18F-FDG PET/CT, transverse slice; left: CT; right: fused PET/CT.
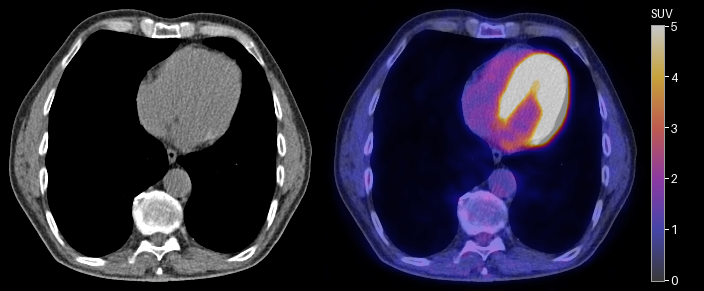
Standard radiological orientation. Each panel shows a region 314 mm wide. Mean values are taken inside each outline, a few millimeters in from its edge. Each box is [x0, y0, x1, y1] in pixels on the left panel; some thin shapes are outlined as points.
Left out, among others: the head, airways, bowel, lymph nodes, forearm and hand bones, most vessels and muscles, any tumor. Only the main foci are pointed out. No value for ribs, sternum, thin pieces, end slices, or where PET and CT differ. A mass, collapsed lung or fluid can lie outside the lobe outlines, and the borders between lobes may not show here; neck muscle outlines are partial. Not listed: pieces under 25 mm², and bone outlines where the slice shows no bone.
Thoracic level.
On this slice:
- Left lower lobe: [179, 116, 275, 252]; SUVmean 0.3
- Right lower lobe: [46, 113, 167, 255]; SUVmean 0.3
- Right middle lobe: [49, 30, 178, 140]; SUVmean 0.2
- Left upper lobe: outline 209,38 233,39 258,62 272,96 275,121 256,115 236,121 245,97 245,76 235,57 205,43; SUVmean 0.4
- Myocardium: outline 222,58 231,59 241,67 244,97 227,134 213,143 203,143 202,139 215,133 231,111 236,97 234,73 228,68 219,69 198,95 182,105 181,117 177,114 177,102 208,65; above SUV 5, the top of the scale
- Left atrium: [171, 121, 201, 146]; SUVmean 2.1
- Right atrium: [132, 76, 176, 135]; SUVmean 1.6
- Left ventricle: [182, 69, 235, 138]; SUVmean 4.9
- Right ventricle: [157, 45, 222, 104]; SUVmean 3.0
- Aorta: [163, 169, 191, 197]; SUVmean 1.2
- Left deep back muscles: [165, 253, 218, 271]; SUVmean 1.0
- Right deep back muscles: [116, 255, 155, 272]; SUVmean 1.0
- Sternum: [148, 23, 182, 37]
- Vertebrae (parts of two levels): [149, 192, 179, 208] and [136, 193, 144, 198] and [136, 213, 179, 235] and [166, 238, 176, 244] and outline 143,242 154,247 168,244 171,246 173,242 178,244 179,249 166,251 159,258 153,252 142,251 135,256 133,261 129,261 129,258
- Right ribs: [62, 44, 79, 68] and [43, 90, 53, 114] and [40, 133, 47, 154] and [40, 169, 47, 192] and [46, 212, 64, 245] and [77, 257, 105, 265]
- Left ribs: [246, 42, 264, 64] and [274, 95, 281, 118] and [277, 135, 284, 155] and [277, 167, 282, 186] and [266, 201, 276, 229] and [228, 247, 255, 260]